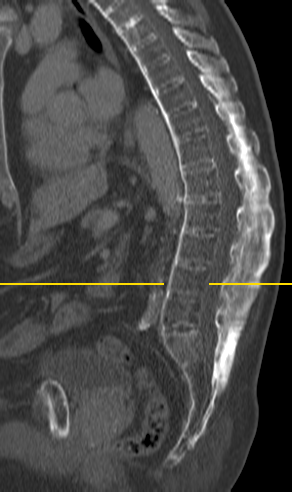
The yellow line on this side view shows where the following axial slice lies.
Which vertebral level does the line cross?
The line runs through the body of L4.
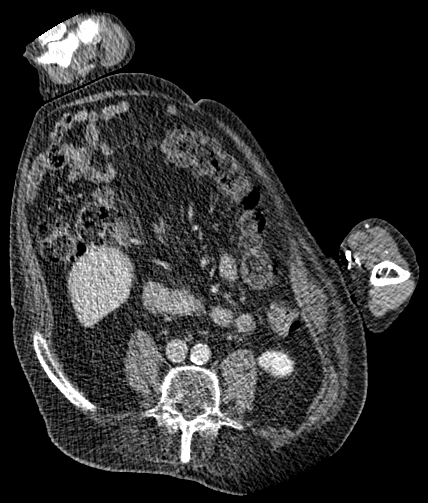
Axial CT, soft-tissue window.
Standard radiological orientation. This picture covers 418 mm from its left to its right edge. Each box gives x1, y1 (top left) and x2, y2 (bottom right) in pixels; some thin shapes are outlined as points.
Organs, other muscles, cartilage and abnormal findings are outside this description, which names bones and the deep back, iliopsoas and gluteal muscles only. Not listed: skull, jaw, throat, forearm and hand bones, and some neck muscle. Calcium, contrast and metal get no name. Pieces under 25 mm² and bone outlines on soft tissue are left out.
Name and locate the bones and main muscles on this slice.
| Structure | Location |
|---|---|
| L4 vertebra | outline 180,366 198,366 215,374 219,411 226,419 241,425 237,428 222,424 215,435 210,428 197,427 191,432 188,442 187,461 182,461 182,429 165,422 159,424 155,416 145,415 162,399 163,382 168,372 |
| right hip bone | outline 35,331 44,337 50,356 64,378 96,410 77,407 52,382 35,353 |
| left humerus | x1=370 y1=261 x2=409 y2=285 |
| right humerus | x1=38 y1=29 x2=81 y2=66 |
| left deep back muscles | x1=194 y1=432 x2=255 y2=476 |
| right deep back muscles | x1=112 y1=423 x2=179 y2=462 |
| left psoas | x1=222 y1=351 x2=255 y2=413 |
| right psoas | x1=125 y1=334 x2=159 y2=395 |